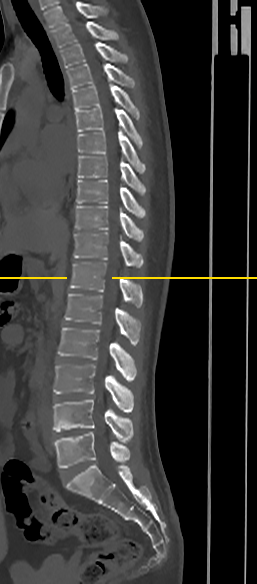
The yellow line on this side view shows where the following axial slice lies.
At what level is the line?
The line crosses the T12 vertebral body.
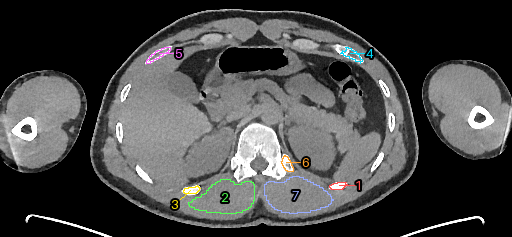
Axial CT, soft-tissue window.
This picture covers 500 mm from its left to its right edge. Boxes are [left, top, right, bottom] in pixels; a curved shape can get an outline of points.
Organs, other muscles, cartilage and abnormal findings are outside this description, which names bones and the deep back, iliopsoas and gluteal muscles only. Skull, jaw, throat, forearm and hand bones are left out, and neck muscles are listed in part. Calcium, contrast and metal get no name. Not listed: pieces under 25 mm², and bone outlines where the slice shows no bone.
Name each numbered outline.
1: left rib 11
2: right paraspinal muscles
3: right rib 11
4: left rib 7
5: right rib 7
6: left rib 12
7: left paraspinal muscles
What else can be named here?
T12: [233, 122, 286, 180]
Left rib 8: [380, 80, 388, 96]
Left rib 9: [389, 113, 394, 132]
Left rib 10: [371, 153, 384, 170]
Right rib 8: [121, 85, 130, 101]
Right rib 9: [117, 124, 122, 141]
Right rib 10: [137, 167, 151, 183]
Right rib 12: [231, 158, 237, 168]
Left humerus: [468, 106, 493, 128]
Right humerus: [12, 118, 37, 140]